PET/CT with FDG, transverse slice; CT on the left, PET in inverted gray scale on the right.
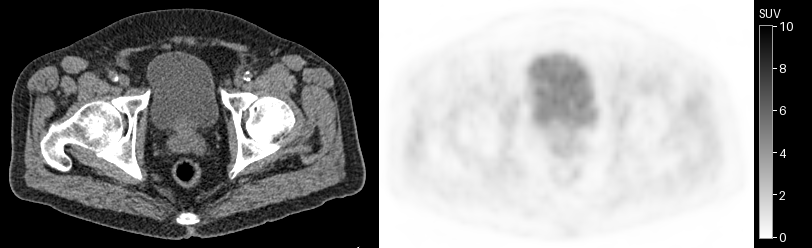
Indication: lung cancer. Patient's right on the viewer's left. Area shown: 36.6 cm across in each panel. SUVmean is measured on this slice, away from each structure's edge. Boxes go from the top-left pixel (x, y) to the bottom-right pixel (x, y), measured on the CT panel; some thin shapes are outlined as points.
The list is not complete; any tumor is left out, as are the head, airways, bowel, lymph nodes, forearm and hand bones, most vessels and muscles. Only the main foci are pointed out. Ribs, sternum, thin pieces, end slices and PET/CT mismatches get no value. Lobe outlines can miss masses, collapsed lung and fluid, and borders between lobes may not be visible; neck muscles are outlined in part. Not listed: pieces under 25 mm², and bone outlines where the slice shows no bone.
Pelvic level.
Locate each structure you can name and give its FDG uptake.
[{"structure": "urinary bladder", "location": "(147, 52) to (218, 129)", "uptake": "peak SUV 4.9 in this picture"}, {"structure": "left external iliac or femoral artery", "location": "(243, 71) to (253, 81)"}, {"structure": "right femoral artery", "location": "(108, 71) to (118, 79)"}, {"structure": "left external iliac or femoral vein", "location": "(234, 74) to (244, 85)"}, {"structure": "right external iliac or femoral vein", "location": "(119, 74) to (128, 85)"}, {"structure": "left gluteus maximus", "location": "outline (334, 153) (341, 159) (341, 173) (335, 181) (230, 215) (217, 215) (216, 206) (220, 200) (239, 186) (301, 170)", "uptake": "SUVmean 0.9"}, {"structure": "right gluteus maximus", "location": "outline (32, 165) (54, 176) (79, 177) (135, 191) (155, 200) (161, 206) (162, 216) (154, 219) (108, 209) (42, 189) (29, 178)", "uptake": "SUVmean 0.7"}, {"structure": "left gluteus medius", "location": "(308, 113) to (330, 161)"}, {"structure": "left gluteus minimus", "location": "(300, 96) to (313, 139)"}, {"structure": "left iliopsoas", "location": "(251, 65) to (290, 93)", "uptake": "SUVmean 1.4"}, {"structure": "right iliopsoas", "location": "(79, 74) to (108, 93)", "uptake": "SUVmean 1.0"}, {"structure": "left hip bone around the acetabulum", "location": "outline (220, 89) (229, 94) (253, 94) (255, 104) (246, 107) (241, 114) (242, 130) (247, 134) (247, 126) (252, 136) (278, 146) (272, 153) (249, 162) (233, 178) (229, 173) (237, 158) (236, 126) (231, 111) (222, 101)", "uptake": "SUVmean 1.0"}, {"structure": "right acetabulum, superior pubic ramus and ischium", "location": "outline (146, 91) (150, 91) (147, 105) (136, 119) (135, 159) (141, 173) (139, 179) (97, 154) (128, 132) (128, 116) (119, 110) (117, 112) (112, 107) (112, 100) (141, 96)", "uptake": "SUVmean 1.2"}, {"structure": "coccyx or lowest sacrum", "location": "(177, 213) to (196, 224)"}, {"structure": "left femur", "location": "(246, 96) to (294, 144)", "uptake": "SUVmean 0.6"}, {"structure": "right femur", "location": "(41, 101) to (122, 170)", "uptake": "SUVmean 0.7"}]